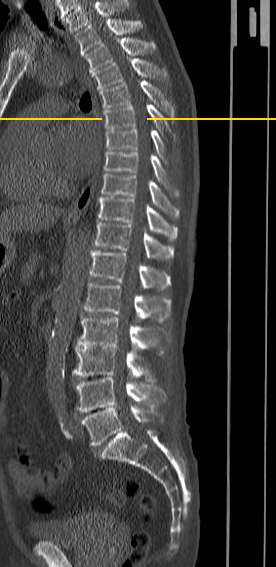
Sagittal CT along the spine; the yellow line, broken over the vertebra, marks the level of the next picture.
Level: T6.
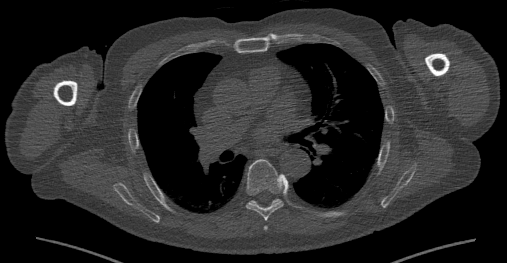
CT, axial slice, bone window.
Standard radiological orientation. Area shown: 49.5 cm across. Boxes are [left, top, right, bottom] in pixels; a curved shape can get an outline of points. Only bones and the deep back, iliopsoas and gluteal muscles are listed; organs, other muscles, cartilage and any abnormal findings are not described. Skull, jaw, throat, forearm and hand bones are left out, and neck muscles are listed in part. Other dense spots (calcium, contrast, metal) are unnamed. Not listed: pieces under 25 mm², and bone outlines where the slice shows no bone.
T6 vertebra: [247, 159, 281, 194] and [246, 201, 282, 219]. Left 3rd rib at [325, 38, 336, 43]. Left 4th rib at [367, 64, 382, 84]. The left 5th rib is at [385, 106, 393, 122]. Left 6th rib: [377, 141, 389, 170]. The left 7th rib is at [314, 211, 343, 216] and [282, 185, 301, 208]. Right 3rd rib: [160, 44, 194, 64]. The right 4th rib is at [129, 85, 141, 108]. The right 5th rib is at [128, 129, 138, 151]. Right 6th rib at [144, 173, 171, 211]. Sternum at [234, 36, 269, 53]. The left humerus is at [424, 53, 449, 76]. Right humerus: [53, 80, 77, 106]. Left scapula: outline 413,165 415,165 415,170 410,180 383,207 381,201. Right scapula: outline 117,183 123,184 132,197 157,215 159,220 153,221 137,208 126,203 113,187. The left deep back muscles are at [271, 209, 310, 231]. Right deep back muscles at [223, 212, 261, 232].